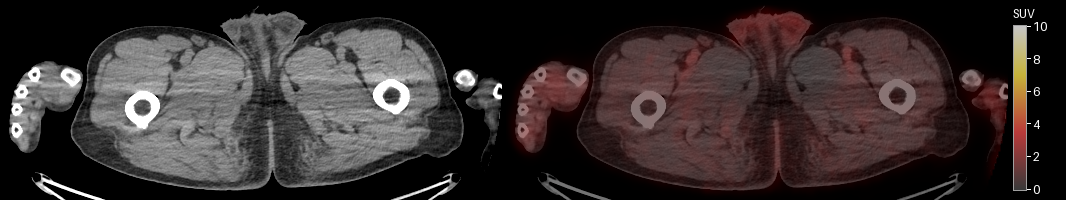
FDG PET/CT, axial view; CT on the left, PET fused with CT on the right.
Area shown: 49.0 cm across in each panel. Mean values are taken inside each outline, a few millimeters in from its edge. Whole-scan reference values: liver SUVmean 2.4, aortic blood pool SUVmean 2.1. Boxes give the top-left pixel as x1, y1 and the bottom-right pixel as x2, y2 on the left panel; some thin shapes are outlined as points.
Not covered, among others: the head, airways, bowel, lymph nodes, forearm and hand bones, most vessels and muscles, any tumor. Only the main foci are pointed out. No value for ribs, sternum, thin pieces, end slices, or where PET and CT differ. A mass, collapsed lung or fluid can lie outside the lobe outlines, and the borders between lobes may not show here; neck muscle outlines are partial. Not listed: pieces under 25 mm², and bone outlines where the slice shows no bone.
Level of the upper thighs, below the pelvic bones.
Outlined structures:
Left gluteus maximus: x1=321 y1=123 x2=421 y2=168; mean SUV 0.7
Right gluteus maximus: x1=121 y1=135 x2=232 y2=178; mean SUV 0.7
Left femur: x1=373 y1=78 x2=409 y2=114; mean SUV 0.6
Right femur: x1=125 y1=90 x2=159 y2=128; mean SUV 0.6